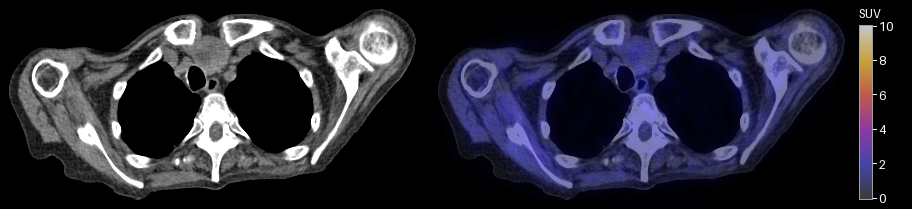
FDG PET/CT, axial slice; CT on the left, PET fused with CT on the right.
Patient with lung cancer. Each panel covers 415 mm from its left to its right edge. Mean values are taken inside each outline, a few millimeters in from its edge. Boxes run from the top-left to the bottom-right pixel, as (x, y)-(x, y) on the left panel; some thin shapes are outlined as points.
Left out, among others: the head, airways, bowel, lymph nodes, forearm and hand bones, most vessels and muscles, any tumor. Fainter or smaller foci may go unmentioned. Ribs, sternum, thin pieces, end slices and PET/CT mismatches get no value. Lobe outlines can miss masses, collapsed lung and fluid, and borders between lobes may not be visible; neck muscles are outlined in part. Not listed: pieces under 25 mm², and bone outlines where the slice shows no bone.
Thoracic level.
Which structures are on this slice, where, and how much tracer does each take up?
Left lower lobe: (249, 133)-(303, 150). Left upper lobe, (226, 54)-(311, 133), SUVmean about 0.3. The right upper lobe is at (118, 62)-(199, 155), SUVmean about 0.3. Left thyroid lobe at (196, 60)-(208, 73). Left deep back muscles (221, 148)-(251, 172): SUVmean about 0.8. Right deep back muscles (181, 150)-(211, 175): SUVmean about 1.0. Left clavicle, (223, 20)-(273, 44), SUVmean about 1.2. Right clavicle (163, 20)-(195, 44): SUVmean about 1.5. The left humerus is at (358, 21)-(397, 64), SUVmean about 0.6. The right humerus is at (32, 59)-(68, 97), SUVmean about 1.1. Left scapula outline (334, 37) (344, 51) (357, 51) (373, 70) (360, 74) (358, 89) (340, 120) (334, 140) (313, 161) (315, 149) (337, 125) (347, 99) (346, 91) (341, 87) (343, 83) (327, 57) (326, 48): SUVmean about 1.5. Right scapula: outline (87, 122) (94, 129) (106, 155) (111, 158) (110, 161) (117, 164) (117, 168) (127, 177) (140, 182) (140, 186) (124, 179) (96, 146) (87, 145) (81, 139) (78, 128). Vertebrae (parts of two levels) (200, 94)-(233, 121) and outline (204, 124) (209, 124) (208, 136) (212, 142) (223, 136) (224, 125) (242, 141) (223, 151) (216, 181) (212, 180) (214, 161) (209, 151) (192, 143) (203, 132): SUVmean about 1.7. Right ribs at (140, 48)-(160, 69) and (113, 82)-(125, 98) and (184, 118)-(200, 140) and (112, 122)-(120, 138) and (127, 154)-(149, 167). Left ribs: (260, 42)-(283, 60) and (300, 70)-(311, 87) and (311, 113)-(319, 130) and (230, 117)-(247, 137) and (284, 147)-(306, 160).